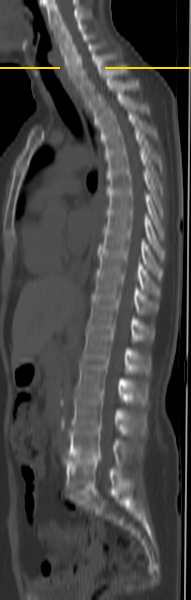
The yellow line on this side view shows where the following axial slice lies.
The line runs through the body of C6.
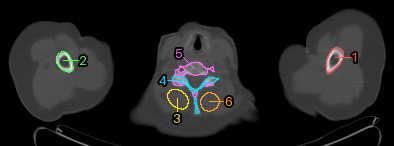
Transverse CT slice, bone window.
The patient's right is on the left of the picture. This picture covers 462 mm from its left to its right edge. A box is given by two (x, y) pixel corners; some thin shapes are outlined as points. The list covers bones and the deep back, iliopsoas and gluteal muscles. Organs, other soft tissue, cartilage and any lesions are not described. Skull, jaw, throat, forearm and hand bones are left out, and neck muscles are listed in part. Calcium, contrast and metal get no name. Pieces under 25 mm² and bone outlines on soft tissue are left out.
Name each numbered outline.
1: left humerus
2: right humerus
3: right deep back muscles (part)
4: C7 vertebra
5: C6 vertebra
6: left deep back muscles (part)